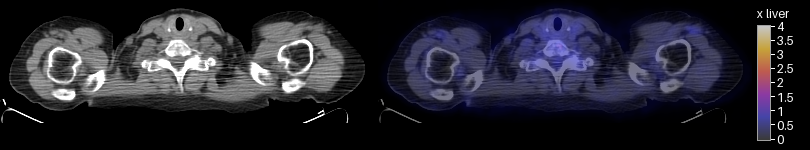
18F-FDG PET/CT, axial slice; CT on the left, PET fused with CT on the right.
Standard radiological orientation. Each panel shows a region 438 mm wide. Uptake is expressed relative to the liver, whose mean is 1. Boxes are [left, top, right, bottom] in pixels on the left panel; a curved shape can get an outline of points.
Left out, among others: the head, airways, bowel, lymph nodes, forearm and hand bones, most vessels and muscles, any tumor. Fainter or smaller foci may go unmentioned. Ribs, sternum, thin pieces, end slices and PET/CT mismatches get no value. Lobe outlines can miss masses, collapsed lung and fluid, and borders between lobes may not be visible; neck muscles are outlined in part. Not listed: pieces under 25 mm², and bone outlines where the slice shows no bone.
The slice passes through the thoracic inlet.
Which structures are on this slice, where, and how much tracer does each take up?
Outlined structures:
Left deep back muscles: [185, 71, 203, 90]; mean uptake 0.3 times the liver's
Right deep back muscles: [152, 71, 173, 89]; mean uptake 0.3 times the liver's
Left clavicle: [252, 64, 271, 83]
Right clavicle: [83, 71, 103, 89]
Left humerus: [278, 39, 313, 76]; mean uptake 0.1 times the liver's
Right humerus: [47, 47, 80, 84]; mean uptake 0.1 times the liver's
Left scapula: [283, 76, 301, 91]
Right scapula: [54, 85, 73, 98]
Vertebrae (parts of two levels): [165, 40, 193, 56] and [186, 58, 207, 70] and [148, 60, 169, 71] and outline 186,63 194,63 194,65 184,72 181,88 172,70 162,65 170,65 179,71; mean uptake 0.8 times the liver's
Right rib: [142, 61, 148, 66]
Left rib: [207, 59, 213, 63]